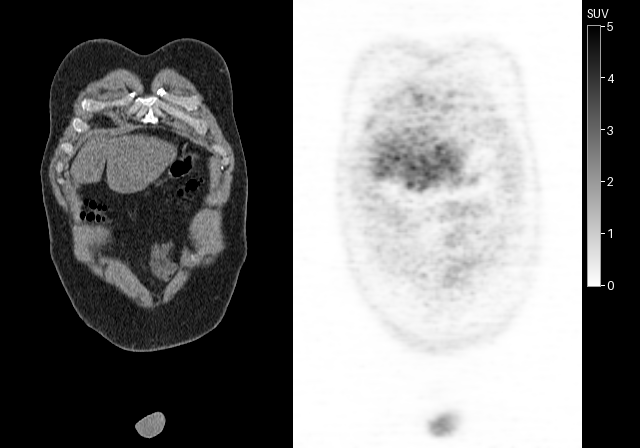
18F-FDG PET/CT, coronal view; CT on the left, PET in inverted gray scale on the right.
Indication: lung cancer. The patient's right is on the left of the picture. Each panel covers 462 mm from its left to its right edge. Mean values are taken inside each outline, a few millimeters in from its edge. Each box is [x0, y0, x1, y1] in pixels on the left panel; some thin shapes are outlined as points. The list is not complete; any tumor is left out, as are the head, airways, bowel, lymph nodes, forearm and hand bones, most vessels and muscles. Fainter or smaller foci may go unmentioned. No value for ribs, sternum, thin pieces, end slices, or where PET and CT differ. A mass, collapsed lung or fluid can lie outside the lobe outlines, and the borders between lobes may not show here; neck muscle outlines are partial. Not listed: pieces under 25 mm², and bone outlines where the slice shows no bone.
The plane lies in the front part of the trunk.
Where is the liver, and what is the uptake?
At [70, 129, 176, 192]; mean SUV 2.3.
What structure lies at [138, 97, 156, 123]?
Sternum.
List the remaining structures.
Stomach with its contents: [167, 152, 195, 177]; mean SUV 0.5
Right rib: [73, 120, 75, 126]